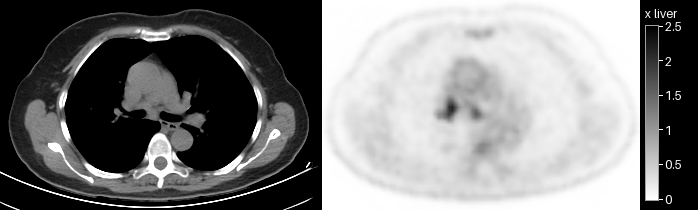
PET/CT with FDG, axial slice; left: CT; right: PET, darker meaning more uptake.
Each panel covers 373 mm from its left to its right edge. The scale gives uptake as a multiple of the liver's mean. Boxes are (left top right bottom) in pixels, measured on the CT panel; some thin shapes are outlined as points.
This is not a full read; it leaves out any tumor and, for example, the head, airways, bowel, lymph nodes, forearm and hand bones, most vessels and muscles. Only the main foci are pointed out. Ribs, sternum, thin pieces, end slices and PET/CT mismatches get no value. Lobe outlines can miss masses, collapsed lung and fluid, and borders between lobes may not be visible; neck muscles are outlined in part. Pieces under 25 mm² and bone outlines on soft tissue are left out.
Thoracic level.
| Structure | Location | Uptake |
|---|---|---|
| left lower lobe | (178 121 252 169) | mean uptake 0.2 times the liver's |
| right lower lobe | (92 119 159 172) | mean uptake 0.3 times the liver's |
| left upper lobe | (153 36 256 128) | mean uptake 0.2 times the liver's |
| right upper lobe | (65 38 151 163) | mean uptake 0.2 times the liver's |
| aorta | (129 61 159 87) and (171 128 192 151) | mean uptake 0.7 times the liver's |
| pulmonary artery | (145 77 180 110) and (192 116 203 124) | mean uptake 0.7 times the liver's |
| left deep back muscles | (165 175 191 186) | - |
| right deep back muscles | (132 175 156 187) | - |
| left scapula | (236 129 279 170) | - |
| right scapula | (48 142 93 182) | - |
| sternum | (144 32 169 41) | - |
| vertebrae (parts of two levels) | outline 155,136 163,136 167,140 171,162 184,168 187,171 186,176 173,171 162,177 150,172 138,178 133,176 136,170 149,164 148,148 and (158 177 162 187) | - |
| right ribs | (75 46 97 73) and (60 92 66 108) and (61 122 70 142) and (86 164 121 178) | - |
| left ribs | (225 49 244 70) and (254 88 261 106) and (252 121 260 141) and (172 151 178 161) and (213 156 241 174) | - |
A focus of increased uptake lies in the chest, right of the midline, next to the right upper lobe, at (122 100 135 118); peak uptake 2.2 times the liver's mean.